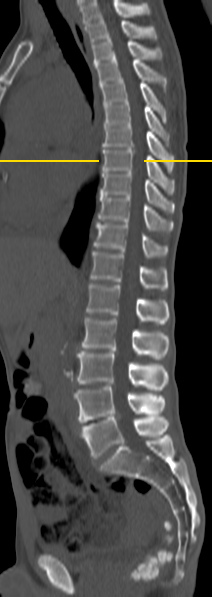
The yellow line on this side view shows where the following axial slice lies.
The slice is at T8.
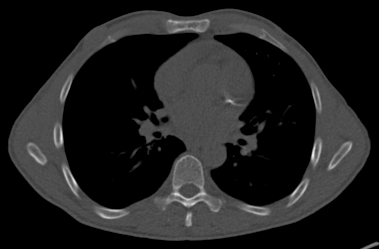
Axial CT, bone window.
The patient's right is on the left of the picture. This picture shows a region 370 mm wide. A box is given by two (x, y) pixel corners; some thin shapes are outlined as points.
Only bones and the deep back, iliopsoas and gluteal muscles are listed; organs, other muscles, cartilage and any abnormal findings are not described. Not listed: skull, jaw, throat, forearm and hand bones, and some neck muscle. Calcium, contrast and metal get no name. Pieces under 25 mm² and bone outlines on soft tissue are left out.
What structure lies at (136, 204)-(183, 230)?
Right paraspinal muscles.
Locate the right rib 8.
At (96, 207)-(129, 217).
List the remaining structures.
Right rib 7: (62, 166)-(78, 197)
Right rib 6: (54, 124)-(63, 148)
T8: (156, 156)-(221, 211)
Left paraspinal muscles: (195, 206)-(240, 228)
Part of T7: (186, 212)-(191, 225)
Left rib 8: (235, 203)-(269, 214)
Left rib 4: (259, 30)-(286, 51)
Left rib 7: (287, 180)-(307, 206)
Left rib 5: (312, 83)-(321, 113)
Left scapula: (328, 141)-(351, 170)
Sternum: (168, 19)-(208, 32)
Left rib 6: (312, 138)-(321, 168)
Right scapula: (26, 143)-(46, 164)
Right rib 5: (61, 75)-(72, 102)